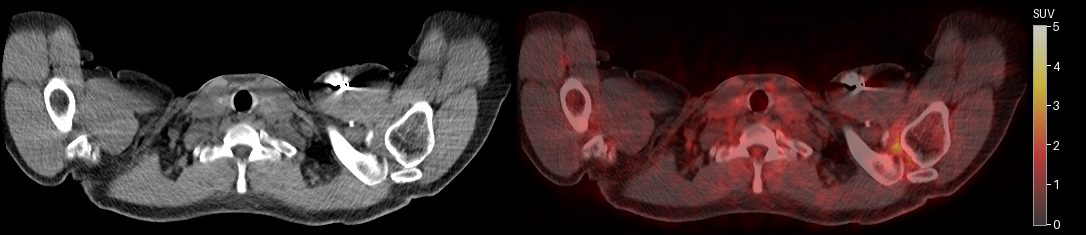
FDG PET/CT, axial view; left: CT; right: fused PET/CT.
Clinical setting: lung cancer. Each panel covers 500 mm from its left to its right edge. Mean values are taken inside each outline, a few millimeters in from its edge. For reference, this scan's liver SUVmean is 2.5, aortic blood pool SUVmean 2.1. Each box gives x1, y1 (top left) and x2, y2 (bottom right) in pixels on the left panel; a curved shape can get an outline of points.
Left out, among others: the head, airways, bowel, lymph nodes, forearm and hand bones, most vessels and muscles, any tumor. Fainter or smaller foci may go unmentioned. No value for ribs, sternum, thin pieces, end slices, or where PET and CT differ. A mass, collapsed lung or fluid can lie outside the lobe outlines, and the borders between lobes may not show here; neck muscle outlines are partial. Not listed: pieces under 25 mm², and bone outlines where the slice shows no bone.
Lower neck and top of the chest.
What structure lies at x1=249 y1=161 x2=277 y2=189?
Left paraspinal muscles, mean SUV 1.1.
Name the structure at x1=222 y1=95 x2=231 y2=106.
Right lobe of the thyroid.
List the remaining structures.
Right humerus: x1=44 y1=77 x2=74 y2=131; mean SUV 0.9
Left rib: x1=273 y1=142 x2=296 y2=155
Left clavicle: x1=331 y1=131 x2=387 y2=183; mean SUV 1.0
Left scapula: x1=390 y1=166 x2=420 y2=181; mean SUV 0.8
Vertebrae (parts of two levels): outline 249,129 257,133 261,146 276,150 280,157 277,160 251,158 254,147 238,141 228,147 231,155 221,154 211,160 200,160 201,150 223,146 228,135 231,139 239,139 and x1=237 y1=162 x2=245 y2=191; mean SUV 1.1
Right scapula: x1=67 y1=136 x2=89 y2=156
Left humerus: x1=385 y1=100 x2=433 y2=167; mean SUV 0.9
Left lobe of the thyroid: x1=259 y1=97 x2=265 y2=110
Right paraspinal muscles: x1=204 y1=161 x2=234 y2=188; mean SUV 1.0